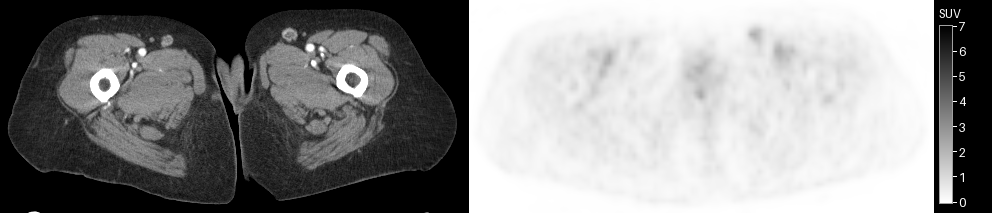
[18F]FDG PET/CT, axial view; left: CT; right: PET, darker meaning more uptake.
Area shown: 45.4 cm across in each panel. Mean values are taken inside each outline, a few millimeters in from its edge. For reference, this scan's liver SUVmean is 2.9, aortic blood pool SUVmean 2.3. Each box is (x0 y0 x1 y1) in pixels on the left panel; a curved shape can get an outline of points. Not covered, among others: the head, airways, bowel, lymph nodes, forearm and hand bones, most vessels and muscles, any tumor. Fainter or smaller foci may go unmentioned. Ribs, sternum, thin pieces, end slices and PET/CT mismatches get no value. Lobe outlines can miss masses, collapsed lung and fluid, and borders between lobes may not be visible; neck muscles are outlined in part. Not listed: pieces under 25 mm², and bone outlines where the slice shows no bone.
Level of the upper thighs, below the pelvic bones.
Structures:
Left gluteus maximus: (305 109 375 165); mean SUV 0.4
Right gluteus maximus: (91 118 181 173); mean SUV 0.6
Left femur: (336 64 367 96); mean SUV 0.7
Right femur: (90 68 119 101); mean SUV 0.6